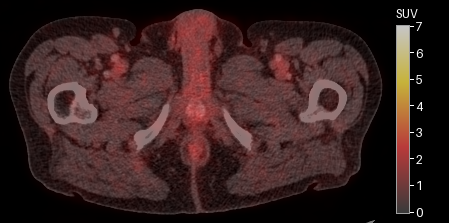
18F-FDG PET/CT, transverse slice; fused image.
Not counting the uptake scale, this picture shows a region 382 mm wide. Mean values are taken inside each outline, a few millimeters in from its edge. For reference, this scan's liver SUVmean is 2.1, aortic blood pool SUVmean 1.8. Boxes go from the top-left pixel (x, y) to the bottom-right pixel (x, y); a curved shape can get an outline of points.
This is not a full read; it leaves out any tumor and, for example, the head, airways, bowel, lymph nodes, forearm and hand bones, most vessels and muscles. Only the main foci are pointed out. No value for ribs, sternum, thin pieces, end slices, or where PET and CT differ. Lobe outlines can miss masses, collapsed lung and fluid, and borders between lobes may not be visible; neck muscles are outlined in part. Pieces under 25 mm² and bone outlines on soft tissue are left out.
Pelvic level.
Anatomy and uptake:
- Left gluteus maximus: (230, 138) to (342, 193); SUVmean about 0.6
- Right gluteus maximus: (52, 140) to (165, 197); SUVmean about 0.6
- Left inferior pubic (ischiopubic) ramus and ischium: outline (223, 108) (241, 129) (251, 135) (249, 148) (244, 147) (227, 127)
- Right inferior pubic (ischiopubic) ramus and ischium: outline (167, 103) (168, 113) (156, 136) (137, 148) (135, 134) (153, 125); SUVmean about 0.6
- Left femur: (300, 79) to (346, 123); SUVmean about 0.6
- Right femur: (47, 82) to (96, 124); SUVmean about 0.6